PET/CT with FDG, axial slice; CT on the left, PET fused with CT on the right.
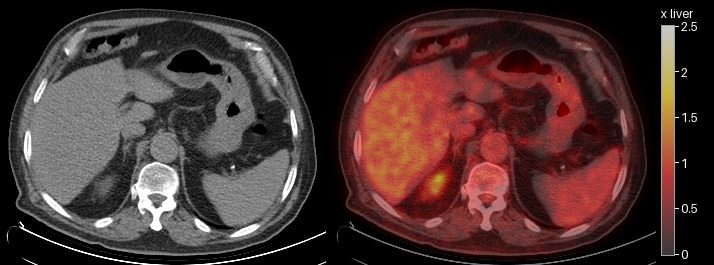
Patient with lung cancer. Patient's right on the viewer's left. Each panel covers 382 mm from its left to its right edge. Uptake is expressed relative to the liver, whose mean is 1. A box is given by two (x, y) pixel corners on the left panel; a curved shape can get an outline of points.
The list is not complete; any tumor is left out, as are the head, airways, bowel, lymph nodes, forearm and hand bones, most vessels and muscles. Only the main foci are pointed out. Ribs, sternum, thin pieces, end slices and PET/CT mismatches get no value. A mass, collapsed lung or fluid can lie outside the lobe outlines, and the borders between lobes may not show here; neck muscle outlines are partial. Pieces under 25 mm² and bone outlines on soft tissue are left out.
Abdominal level.
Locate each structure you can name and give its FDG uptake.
[{"structure": "right adrenal gland", "location": "(122, 141)-(131, 155)"}, {"structure": "right kidney", "location": "(102, 180)-(109, 187)"}, {"structure": "liver", "location": "(32, 57)-(172, 204) and (141, 52)-(154, 58)", "uptake": "here 1.0 times the whole liver's mean"}, {"structure": "spleen", "location": "(202, 150)-(288, 226)", "uptake": "mean uptake 0.7 times the liver's"}, {"structure": "stomach", "location": "(159, 49)-(255, 155)", "uptake": "mean uptake 0.6 times the liver's"}, {"structure": "aorta", "location": "(150, 134)-(178, 162)", "uptake": "mean uptake 0.8 times the liver's"}, {"structure": "inferior vena cava", "location": "(122, 123)-(145, 138)", "uptake": "mean uptake 0.8 times the liver's"}, {"structure": "portal and splenic vein", "location": "(119, 102)-(129, 110)"}, {"structure": "left deep back muscles", "location": "(162, 214)-(204, 243)", "uptake": "mean uptake 0.4 times the liver's"}, {"structure": "right deep back muscles", "location": "(106, 211)-(150, 237)", "uptake": "mean uptake 0.5 times the liver's"}, {"structure": "vertebrae (parts of two levels)", "location": "(136, 162)-(177, 212) and outline (148, 204) (155, 209) (163, 205) (173, 206) (172, 209) (164, 210) (159, 214) (159, 229) (151, 227) (154, 219) (153, 214) (142, 206)", "uptake": "mean uptake 0.9 times the liver's"}, {"structure": "right ribs", "location": "(34, 79)-(45, 101) and (24, 131)-(30, 160) and (131, 187)-(136, 198) and (43, 193)-(68, 217) and (94, 218)-(111, 226)"}, {"structure": "left ribs", "location": "(291, 110)-(297, 135) and (282, 169)-(296, 199) and (195, 219)-(210, 231) and (231, 224)-(258, 236)"}]